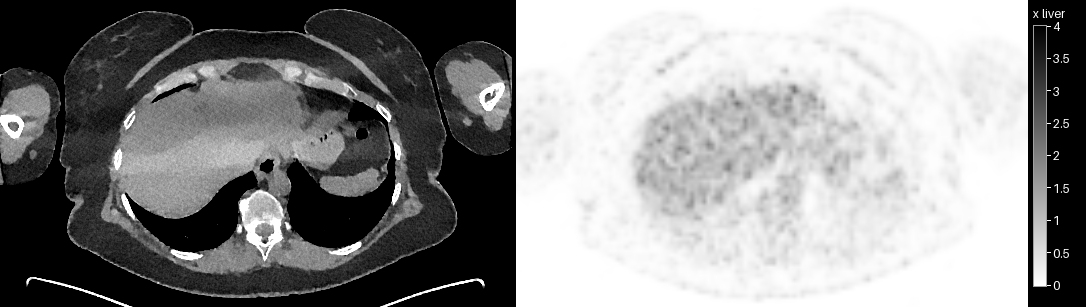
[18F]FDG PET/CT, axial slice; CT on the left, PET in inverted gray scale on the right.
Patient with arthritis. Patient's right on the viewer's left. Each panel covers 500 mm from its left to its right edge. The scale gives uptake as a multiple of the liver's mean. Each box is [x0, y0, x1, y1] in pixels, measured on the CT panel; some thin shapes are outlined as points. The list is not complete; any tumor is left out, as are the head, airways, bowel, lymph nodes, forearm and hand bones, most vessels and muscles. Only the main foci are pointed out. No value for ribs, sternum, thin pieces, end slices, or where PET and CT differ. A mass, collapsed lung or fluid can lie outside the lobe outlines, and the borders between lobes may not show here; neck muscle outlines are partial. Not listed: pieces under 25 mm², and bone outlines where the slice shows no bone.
Level of the lung bases and upper abdomen.
On this slice:
Liver: [121, 79, 309, 218]; mean uptake on this slice 1.0 times the whole liver's mean
Left lower lobe: [287, 149, 395, 247] and [350, 103, 386, 122]; mean uptake 0.3 times the liver's
Right lower lobe: outline 249,172 254,174 257,184 238,197 234,230 215,247 176,250 144,227 130,207 129,199 159,219 173,222 188,219 209,205 224,186; mean uptake 0.4 times the liver's
Right middle lobe: [156, 85, 183, 98]
Spleen: [319, 168, 380, 196]; mean uptake 0.5 times the liver's
Stomach: [296, 122, 344, 168]; mean uptake 0.7 times the liver's
Aorta: [269, 171, 291, 194]; mean uptake 0.8 times the liver's
Inferior vena cava: [233, 154, 255, 173]; mean uptake 1.0 times the liver's
Left deep back muscles: [271, 241, 327, 266]; mean uptake 0.2 times the liver's
Right deep back muscles: [204, 244, 259, 271]; mean uptake 0.3 times the liver's
Left humerus: [480, 80, 504, 110]; mean uptake 0.2 times the liver's
Right humerus: [0, 114, 23, 138]; mean uptake 0.3 times the liver's
Vertebrae (parts of two levels): [241, 191, 283, 239] and [249, 238, 280, 261]; mean uptake 0.6 times the liver's
Right ribs: [124, 110, 134, 126] and [115, 149, 120, 168] and [121, 194, 134, 217] and [171, 249, 201, 259]
Left ribs: [343, 84, 354, 96] and [377, 104, 390, 120] and [394, 143, 399, 159] and [392, 183, 400, 203] and [331, 241, 360, 254]